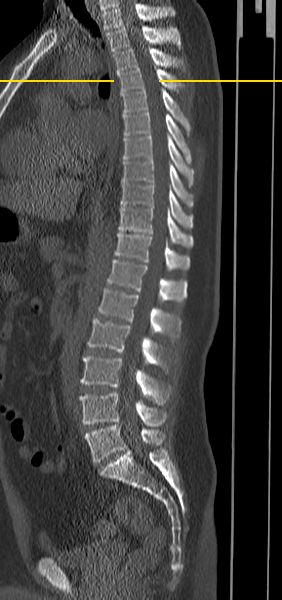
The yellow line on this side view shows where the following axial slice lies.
Level: T4.
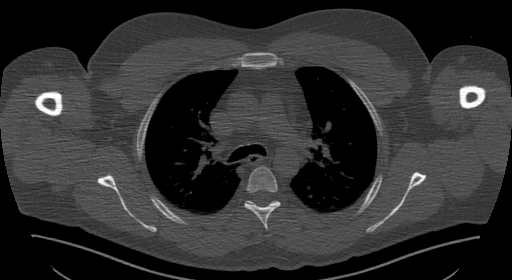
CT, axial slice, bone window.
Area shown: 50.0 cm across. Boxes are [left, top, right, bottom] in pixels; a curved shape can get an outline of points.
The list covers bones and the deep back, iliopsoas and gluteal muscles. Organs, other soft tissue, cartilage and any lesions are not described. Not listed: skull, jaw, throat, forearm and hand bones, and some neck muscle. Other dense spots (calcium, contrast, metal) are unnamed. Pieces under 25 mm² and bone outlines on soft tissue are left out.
T4 vertebra at [246, 166, 277, 191] and outline 274,202 279,202 279,205 268,215 267,228 264,227 256,213 244,207 244,203 247,203 248,205 265,208. Left 3rd rib at [349, 80, 380, 130]. Left 4th rib: [358, 175, 382, 211]. Right 3rd rib: outline 158,94 160,94 145,128 142,148 138,157 138,129 144,115. Right 4th rib at [151, 197, 183, 222]. The sternum is at [237, 52, 279, 68]. Left humerus at [458, 85, 486, 108]. Right humerus: [34, 91, 63, 116]. Left scapula: outline 414,172 424,174 425,179 408,192 393,214 373,230 367,231 371,225 385,217 400,202. The right scapula is at outline 107,174 113,177 130,212 145,224 155,227 155,231 149,230 133,218 124,209 113,189 98,183 98,178. Left deep back muscles at [271, 209, 302, 237]. The right deep back muscles are at [224, 211, 260, 239].